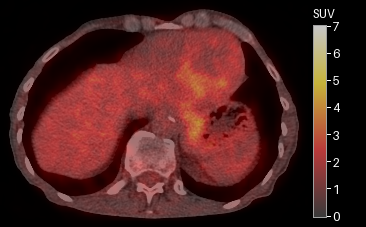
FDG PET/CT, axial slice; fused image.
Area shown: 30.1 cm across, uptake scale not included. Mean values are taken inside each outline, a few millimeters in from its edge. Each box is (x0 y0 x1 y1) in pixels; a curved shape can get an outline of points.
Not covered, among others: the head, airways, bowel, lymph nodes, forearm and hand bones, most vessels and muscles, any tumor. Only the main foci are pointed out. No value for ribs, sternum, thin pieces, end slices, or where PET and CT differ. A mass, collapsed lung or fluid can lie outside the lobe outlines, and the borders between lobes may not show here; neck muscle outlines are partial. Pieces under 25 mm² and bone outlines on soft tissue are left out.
Level of the lung bases and upper abdomen.
Liver, (32 64 195 175), mean SUV 2.1. Lower lobe of the left lung, outline 250,76 274,81 281,105 277,154 263,178 240,197 232,200 205,197 185,185 182,173 205,186 231,187 243,181 261,158 262,133 258,116 246,101 233,97, mean SUV 0.5. Lower lobe of the right lung, outline 70,61 87,63 54,90 36,112 26,137 28,157 23,126 32,86 46,66 and outline 119,150 119,166 114,178 90,192 62,192 38,173 73,180 91,178 108,169 and (127 124 136 134), mean SUV 0.6. The middle lobe of the right lung is at (47 31 139 65), mean SUV 0.3. The upper lobe of the left lung is at (243 47 270 77). Spleen (202 133 258 183): mean SUV 1.8. Stomach with its contents, (181 101 252 157), mean SUV 2.1; in or next to it: SUV up to 4.2 here. Heart muscle: outline 222,38 231,39 243,55 245,64 240,74 235,52 228,46 218,44 206,53 204,71 196,68 196,61 202,50 210,42. The left ventricle is at (205 45 237 81), mean SUV 1.9. Right ventricle, (144 33 223 74), mean SUV 1.7. The aorta is at (152 112 177 135), mean SUV 1.4. Left paraspinal muscles, (153 195 212 215), mean SUV 0.8. Right paraspinal muscles (93 193 143 212): mean SUV 0.8. Sternum at (157 23 180 28). The vertebrae (parts of two levels) are at (129 132 154 143) and (164 139 172 146) and (125 142 175 175) and (138 184 161 203), mean SUV 1.5. Right ribs: (42 47 58 61) and (24 78 32 91) and (18 107 24 118) and (18 129 21 141) and (25 156 32 174) and (107 181 123 194) and (58 192 71 200). The left ribs are at (267 64 278 80) and (281 98 288 109) and (281 122 286 134) and (279 142 283 155) and (262 170 271 183) and (174 181 186 194) and (224 199 238 208).